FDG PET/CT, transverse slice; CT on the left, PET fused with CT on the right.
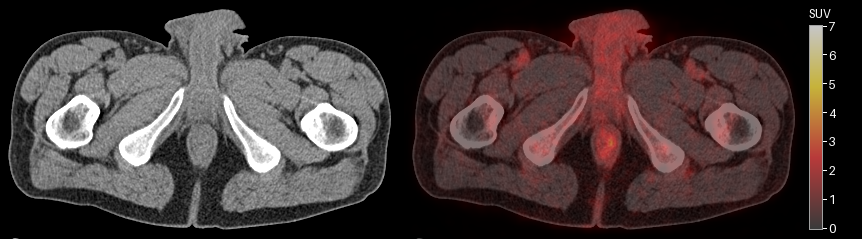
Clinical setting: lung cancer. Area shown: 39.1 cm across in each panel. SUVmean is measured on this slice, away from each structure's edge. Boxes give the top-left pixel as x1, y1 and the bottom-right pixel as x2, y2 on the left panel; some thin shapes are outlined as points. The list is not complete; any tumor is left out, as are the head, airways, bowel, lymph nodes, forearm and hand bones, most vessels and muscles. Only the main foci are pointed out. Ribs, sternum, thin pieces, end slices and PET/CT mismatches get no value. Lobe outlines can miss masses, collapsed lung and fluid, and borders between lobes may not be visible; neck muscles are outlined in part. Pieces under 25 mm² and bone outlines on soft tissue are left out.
Pelvic level.
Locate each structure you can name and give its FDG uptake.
Left gluteus maximus x1=225 y1=161 x2=358 y2=211: mean SUV 0.5. Right gluteus maximus x1=36 y1=150 x2=172 y2=205: mean SUV 0.5. Left iliopsoas muscle x1=304 y1=87 x2=323 y2=103: mean SUV 0.7. Right iliopsoas muscle x1=77 y1=72 x2=102 y2=94: mean SUV 0.7. Left ischiopubic ramus and ischium, outline 223,95 232,102 239,120 278,150 278,161 272,168 259,172 250,165 223,108, mean SUV 1.0. Right ischiopubic ramus and ischium, outline 180,89 181,103 153,141 149,158 144,163 133,165 120,154 120,141 152,124, mean SUV 1.2. Left femur x1=301 y1=103 x2=357 y2=151: mean SUV 0.7. The right femur is at x1=45 y1=95 x2=99 y2=148, mean SUV 0.6.